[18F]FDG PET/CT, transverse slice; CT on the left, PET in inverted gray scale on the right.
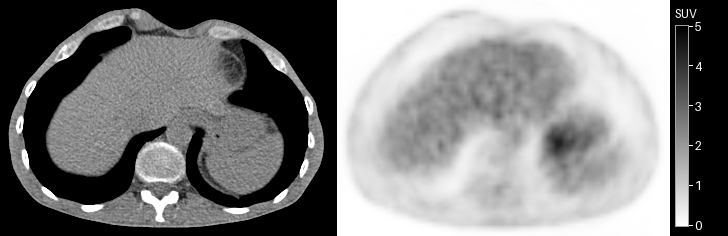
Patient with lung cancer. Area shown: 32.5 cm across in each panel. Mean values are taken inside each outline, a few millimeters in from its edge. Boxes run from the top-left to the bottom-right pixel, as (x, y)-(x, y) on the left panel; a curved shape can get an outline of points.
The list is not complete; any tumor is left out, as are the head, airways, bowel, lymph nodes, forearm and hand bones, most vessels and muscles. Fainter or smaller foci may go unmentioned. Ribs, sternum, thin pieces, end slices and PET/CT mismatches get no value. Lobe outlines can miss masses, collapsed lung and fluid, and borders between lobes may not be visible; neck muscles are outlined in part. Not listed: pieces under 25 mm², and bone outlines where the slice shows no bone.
Level of the lung bases and upper abdomen.
Structures:
Liver: (48, 36)-(230, 174); mean SUV 2.2
Lower lobe of the left lung: outline (246, 82) (262, 88) (288, 84) (296, 87) (307, 112) (307, 146) (299, 171) (282, 191) (247, 206) (229, 206) (203, 195) (189, 178) (186, 155) (195, 135) (199, 138) (193, 161) (197, 175) (209, 189) (231, 198) (244, 198) (265, 189) (279, 174) (286, 157) (285, 133) (279, 121) (264, 109) (232, 100) (234, 93) (245, 89); mean SUV 0.5
Lower lobe of the right lung: outline (95, 55) (99, 58) (74, 86) (60, 96) (42, 132) (45, 155) (54, 168) (75, 178) (102, 178) (117, 168) (132, 139) (162, 128) (162, 131) (137, 150) (130, 183) (121, 194) (96, 203) (81, 203) (55, 194) (38, 180) (29, 163) (23, 124) (29, 96) (52, 67) (67, 67); mean SUV 0.6
Middle lobe of the right lung: outline (118, 27) (130, 30) (124, 40) (85, 60) (55, 66) (74, 55) (86, 39)
Upper lobe of the left lung: (243, 41)-(291, 87); mean SUV 0.4
Spleen: (206, 136)-(282, 192); mean SUV 1.9
Stomach with its contents: (206, 108)-(265, 155); mean SUV 3.0
Aorta: (166, 122)-(191, 146); mean SUV 1.8
IVC: (134, 110)-(147, 123)
Left paraspinal muscles: (166, 199)-(219, 224); mean SUV 0.8
Right paraspinal muscles: (106, 198)-(154, 223); mean SUV 0.7
Vertebrae (parts of two levels): (155, 142)-(174, 151) and (142, 190)-(150, 198) and (171, 192)-(177, 201) and (143, 195)-(174, 220)
Right ribs: (60, 45)-(71, 60) and (26, 81)-(36, 95) and (17, 116)-(22, 131) and (21, 150)-(28, 166) and (41, 187)-(56, 198) and (81, 205)-(101, 211)
Left ribs: (275, 61)-(284, 71) and (305, 96)-(311, 112) and (308, 132)-(313, 146) and (300, 159)-(307, 175) and (274, 189)-(287, 201) and (226, 207)-(248, 213)